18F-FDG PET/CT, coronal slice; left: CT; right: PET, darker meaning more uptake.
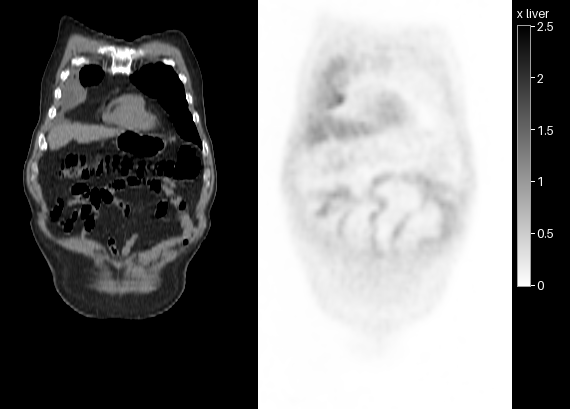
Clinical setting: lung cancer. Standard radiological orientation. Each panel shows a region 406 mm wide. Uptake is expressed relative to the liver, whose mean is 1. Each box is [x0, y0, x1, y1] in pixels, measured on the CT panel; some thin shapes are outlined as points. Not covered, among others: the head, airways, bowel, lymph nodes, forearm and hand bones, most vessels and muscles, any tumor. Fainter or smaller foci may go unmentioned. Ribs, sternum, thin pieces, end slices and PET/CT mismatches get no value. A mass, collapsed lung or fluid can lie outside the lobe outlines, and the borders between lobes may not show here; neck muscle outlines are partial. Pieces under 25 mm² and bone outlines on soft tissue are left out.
The plane lies in the front part of the trunk.
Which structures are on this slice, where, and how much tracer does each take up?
Anatomy and uptake:
- Liver: [47, 122, 121, 149]; mean uptake on this slice 0.8 times the whole liver's mean
- Left upper lobe: outline 157,62 161,62 162,66 170,66 178,80 181,81 186,108 194,122 200,143 197,143 196,139 185,139 184,136 181,136 175,127 171,112 165,108 158,97 145,93 137,83 131,80 131,75 134,75 135,72 139,75 141,69 144,69 145,66 156,66; mean uptake 0.1 times the liver's
- Right upper lobe: [80, 66, 103, 83]
- Stomach: [115, 131, 166, 155]; mean uptake 0.1 times the liver's
- Myocardium: [150, 116, 155, 124]
- Right ventricle: [108, 94, 150, 130]; mean uptake 0.6 times the liver's
- Sternum: [112, 47, 132, 74]
- Right ribs: [72, 56, 85, 65] and [61, 72, 67, 80] and [55, 87, 60, 99] and [49, 106, 55, 118] and [39, 134, 45, 149]
- Left ribs: [164, 59, 173, 65] and [179, 75, 185, 83] and [186, 94, 191, 102] and [193, 112, 198, 121] and [203, 140, 207, 152]